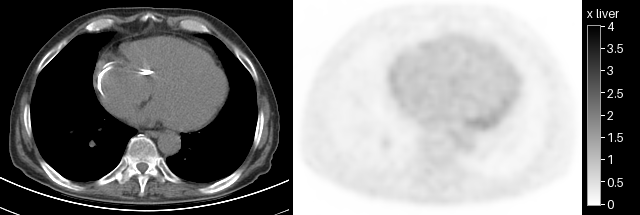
[18F]FDG PET/CT, axial slice; left: CT; right: PET, darker meaning more uptake.
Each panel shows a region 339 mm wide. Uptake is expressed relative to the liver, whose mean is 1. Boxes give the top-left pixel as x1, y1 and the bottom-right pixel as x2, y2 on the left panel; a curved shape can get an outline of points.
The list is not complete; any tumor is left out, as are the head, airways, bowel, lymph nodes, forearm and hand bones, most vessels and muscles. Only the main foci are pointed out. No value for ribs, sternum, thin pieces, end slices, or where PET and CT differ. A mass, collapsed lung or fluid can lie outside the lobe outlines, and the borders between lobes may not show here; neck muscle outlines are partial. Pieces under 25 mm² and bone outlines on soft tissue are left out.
The slice passes through the chest.
On this slice:
- Left lower lobe: x1=167 y1=115 x2=255 y2=182; mean uptake 0.2 times the liver's
- Right lower lobe: x1=30 y1=84 x2=134 y2=181; mean uptake 0.3 times the liver's
- Right middle lobe: x1=37 y1=33 x2=109 y2=97; mean uptake 0.2 times the liver's
- Left upper lobe: outline 205,36 214,37 223,43 250,74 255,88 256,123 238,116 222,114 231,93 230,79 215,46; mean uptake 0.2 times the liver's
- Myocardium: outline 203,62 214,63 224,71 229,82 227,98 216,116 202,128 190,131 175,129 170,123 192,123 204,117 222,93 221,76 205,67 and outline 187,53 193,55 186,61 180,76 161,87 152,96 151,88 154,83; mean uptake 0.8 times the liver's
- Left atrium: x1=132 y1=100 x2=169 y2=124; mean uptake 0.8 times the liver's
- Right atrium: x1=93 y1=58 x2=149 y2=116; mean uptake 0.9 times the liver's
- Left ventricle: x1=154 y1=56 x2=222 y2=123; mean uptake 0.8 times the liver's
- Right ventricle: x1=122 y1=36 x2=214 y2=88; mean uptake 0.8 times the liver's
- Aorta: x1=157 y1=133 x2=180 y2=155; mean uptake 0.8 times the liver's
- Left deep back muscles: x1=146 y1=180 x2=182 y2=196; mean uptake 0.4 times the liver's
- Right deep back muscles: x1=104 y1=179 x2=137 y2=194; mean uptake 0.4 times the liver's
- Vertebrae (parts of two levels): x1=118 y1=135 x2=158 y2=183 and x1=138 y1=176 x2=147 y2=191
- Right ribs: x1=37 y1=50 x2=57 y2=71 and x1=24 y1=108 x2=31 y2=134 and outline 124,157 127,161 126,166 116,177 107,182 100,183 99,180 114,171 and outline 43,163 62,178 82,188 77,190 58,183 46,172 42,166
- Left ribs: x1=236 y1=51 x2=256 y2=79 and x1=254 y1=115 x2=262 y2=146 and x1=157 y1=159 x2=176 y2=181 and outline 238,171 238,177 227,186 212,192 200,190 218,183